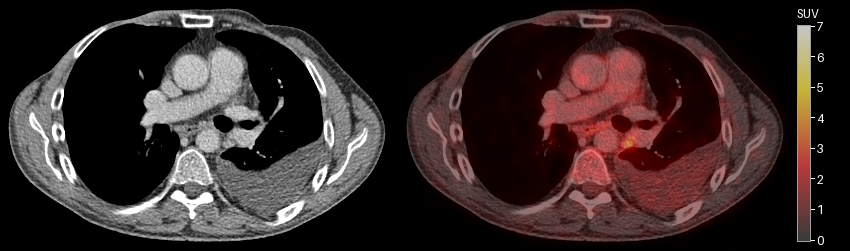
18F-FDG PET/CT, axial view; left: CT; right: fused PET/CT.
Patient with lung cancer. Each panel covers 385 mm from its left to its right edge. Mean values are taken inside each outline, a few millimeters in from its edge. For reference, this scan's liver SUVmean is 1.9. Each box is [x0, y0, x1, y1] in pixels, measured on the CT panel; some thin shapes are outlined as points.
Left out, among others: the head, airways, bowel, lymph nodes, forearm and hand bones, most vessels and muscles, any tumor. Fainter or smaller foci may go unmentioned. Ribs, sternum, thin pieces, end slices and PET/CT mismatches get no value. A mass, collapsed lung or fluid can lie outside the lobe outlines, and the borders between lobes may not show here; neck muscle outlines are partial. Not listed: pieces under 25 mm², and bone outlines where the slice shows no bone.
Chest.
Lower lobe of the left lung: [221, 144, 260, 169]. Lower lobe of the right lung, [65, 123, 178, 203], mean SUV 0.4, well below the liver. The middle lobe of the right lung is at [91, 92, 144, 125]. The upper lobe of the left lung is at [216, 30, 321, 169], mean SUV 0.5, well below the liver. The upper lobe of the right lung is at [64, 24, 193, 125], mean SUV 0.3, well below the liver. Aorta, [173, 55, 207, 89] and [196, 129, 220, 151], mean SUV 1.6, below the liver. Pulmonary artery, outline 219,49 237,55 243,63 240,79 232,92 221,102 197,114 147,125 145,113 151,107 205,88 210,79 208,56 and [233, 129, 249, 137], mean SUV 1.6, below the liver. The left paraspinal muscles are at [198, 204, 238, 228], mean SUV 0.6. The right paraspinal muscles are at [147, 201, 186, 223], mean SUV 0.6. The left scapula is at outline 364,130 366,131 365,140 351,152 342,172 334,180 328,182 329,178 345,162 349,144. The right scapula is at outline 31,114 33,114 48,139 48,158 61,177 53,171 46,161 44,139 31,125 29,120. Sternum at [182, 14, 212, 26]. The vertebrae (parts of two levels) are at [173, 149, 210, 185] and [171, 193, 212, 209] and [190, 210, 193, 217], mean SUV 1.9. The right ribs are at [74, 27, 103, 57] and [51, 90, 63, 109] and [53, 124, 64, 142] and [61, 155, 75, 183] and [121, 179, 172, 212]. The left ribs are at [305, 61, 326, 95] and [324, 121, 332, 148] and [313, 167, 326, 191] and outline 301,201 300,209 290,219 277,225 267,223 276,220 279,210.
Focal uptake in the chest, left of the midline, next to the lower lobe of the left lung, at [225, 138, 237, 149]: SUV up to 3.6 here.